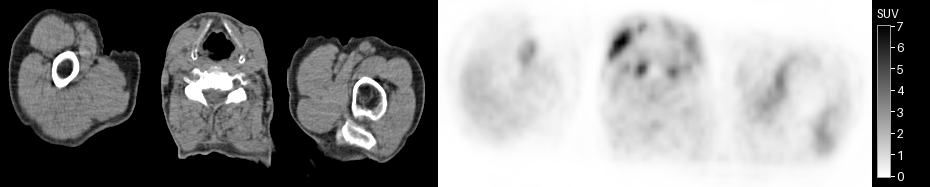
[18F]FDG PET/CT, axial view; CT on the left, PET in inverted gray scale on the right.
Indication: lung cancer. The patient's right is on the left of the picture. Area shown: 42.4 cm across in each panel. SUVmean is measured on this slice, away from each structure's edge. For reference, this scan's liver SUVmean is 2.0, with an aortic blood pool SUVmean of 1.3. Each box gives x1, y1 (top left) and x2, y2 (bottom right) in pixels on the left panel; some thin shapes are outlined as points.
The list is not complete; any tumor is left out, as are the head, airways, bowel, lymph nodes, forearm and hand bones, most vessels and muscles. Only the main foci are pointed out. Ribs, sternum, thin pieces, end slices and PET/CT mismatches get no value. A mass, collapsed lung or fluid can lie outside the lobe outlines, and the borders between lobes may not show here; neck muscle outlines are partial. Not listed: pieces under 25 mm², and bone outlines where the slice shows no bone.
Level of the middle cervical spine.
Left deep back muscles (part) x1=225 y1=111 x2=241 y2=131: SUVmean about 1.1. Left clavicle: x1=337 y1=128 x2=343 y2=138. Left humerus x1=352 y1=77 x2=386 y2=121: SUVmean about 0.5. The right humerus is at x1=52 y1=51 x2=78 y2=87, SUVmean about 0.8. Left scapula, x1=343 y1=118 x2=374 y2=149, SUVmean about 0.6. Cervical vertebrae (parts of two levels), x1=185 y1=69 x2=248 y2=105 and x1=228 y1=88 x2=244 y2=98 and x1=226 y1=96 x2=245 y2=102, SUVmean about 1.6.
Focal uptake in the middle of the neck, right of the midline, in front of the spine, at x1=170 y1=27 x2=195 y2=60: peak over SUV 7, where the scale ends. A focus of increased uptake lies in the middle of the neck, right of the midline, next to the spine, at x1=197 y1=60 x2=209 y2=74; peak SUV 5.3 in this picture. Focal uptake in the middle of the neck, left of the midline, next to the spine, at x1=229 y1=65 x2=241 y2=75: peak SUV 4.4 in this picture. Focal uptake in the left arm or shoulder, at x1=337 y1=70 x2=345 y2=95: peak SUV 3.5 in this picture. There is a focus of increased uptake in the middle of the neck, right of the midline, in front of the spine (peak SUV 3.4 in this picture), at x1=200 y1=25 x2=206 y2=31. A focus of increased uptake lies in the middle of the neck, left of the midline, in front of the spine, at x1=248 y1=37 x2=256 y2=50; peak SUV 3.1 in this picture. At the edge of a vertebra, degenerative change or muscle can take up FDG; infection, inflammation or a tumor can look the same.